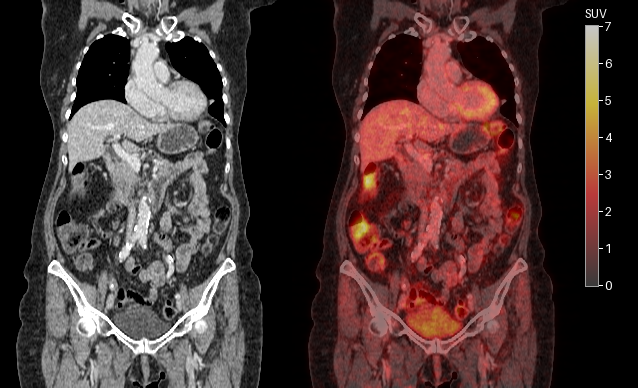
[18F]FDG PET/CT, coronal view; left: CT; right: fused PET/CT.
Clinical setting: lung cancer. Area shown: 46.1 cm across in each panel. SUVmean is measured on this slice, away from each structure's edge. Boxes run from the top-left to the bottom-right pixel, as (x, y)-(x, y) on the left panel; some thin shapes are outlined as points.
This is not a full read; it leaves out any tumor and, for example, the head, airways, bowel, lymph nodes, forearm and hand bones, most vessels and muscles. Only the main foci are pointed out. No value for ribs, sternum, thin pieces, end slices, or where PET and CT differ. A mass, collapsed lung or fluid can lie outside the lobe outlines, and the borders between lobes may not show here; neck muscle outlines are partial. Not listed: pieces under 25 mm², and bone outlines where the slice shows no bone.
The plane lies in the middle of the trunk.
| Structure | Location | Uptake |
|---|---|---|
| urinary bladder | (113, 307)-(169, 336) | peak SUV 4.1 in this picture |
| liver | (67, 99)-(172, 171) and (121, 139)-(139, 153) | SUVmean 2.6 |
| left lower lobe | (209, 101)-(225, 125) | - |
| right lower lobe | outline (77, 101) (89, 102) (80, 106) (77, 110) (73, 112) (70, 117) (71, 109) (73, 108) (74, 103) (76, 103) | - |
| right middle lobe | (74, 77)-(125, 102) | SUVmean 0.4 |
| left upper lobe | (165, 37)-(222, 102) | SUVmean 0.4 |
| right upper lobe | (77, 34)-(128, 78) | SUVmean 0.4 |
| pancreas | (109, 157)-(138, 190) and (155, 156)-(171, 173) | SUVmean 1.8 |
| stomach | (157, 124)-(199, 155) | SUVmean 1.1 |
| myocardium | outline (181, 79) (195, 82) (206, 97) (205, 110) (197, 119) (192, 121) (167, 119) (160, 111) (158, 104) (158, 101) (164, 103) (177, 116) (191, 116) (200, 108) (200, 96) (191, 85) (183, 83) (174, 89) (167, 89) (169, 82) (180, 81) | SUVmean 2.6 |
| right atrium | (123, 79)-(155, 117) | SUVmean 1.9 |
| left ventricle | (158, 84)-(199, 115) | SUVmean 2.6 |
| right ventricle | (148, 105)-(166, 121) | SUVmean 1.8 |
| aorta | (132, 43)-(159, 95) and (135, 193)-(150, 233) | SUVmean 1.9 |
| left iliac artery | (165, 255)-(173, 278) and (175, 292)-(178, 297) | - |
| left common iliac artery | (139, 232)-(145, 248) | - |
| right iliac artery | outline (134, 232) (138, 232) (138, 239) (135, 239) (131, 244) (129, 252) (124, 260) (118, 261) (118, 253) (127, 242) (128, 244) (131, 241) and (109, 285)-(113, 290) | SUVmean 1.8 |
| left external iliac vein | (176, 298)-(181, 308) | - |
| right external iliac vein | (106, 292)-(114, 308) | - |
| inferior vena cava | (125, 202)-(135, 235) | - |
| portal and splenic vein | outline (114, 135) (119, 135) (119, 138) (114, 141) (119, 144) (124, 152) (138, 157) (140, 163) (138, 170) (135, 170) (127, 160) (114, 153) (112, 149) (113, 141) (111, 140) and (153, 165)-(157, 171) | SUVmean 2.2 |
| pulmonary artery | (153, 62)-(168, 80) | SUVmean 1.9 |
| left gluteus medius | (223, 276)-(237, 320) | SUVmean 1.3 |
| right gluteus medius | (45, 283)-(61, 329) | SUVmean 1.4 |
| left gluteus minimus | (214, 279)-(225, 323) | SUVmean 1.0 |
| right gluteus minimus | (55, 277)-(72, 321) | SUVmean 1.0 |
| left iliopsoas | outline (216, 268) (215, 275) (200, 294) (197, 303) (189, 308) (184, 306) (179, 285) (183, 285) (186, 289) (191, 289) (193, 285) (210, 276) and (195, 334)-(211, 353) | SUVmean 0.9 |
| right iliopsoas | (71, 272)-(107, 308) and (74, 339)-(88, 359) | SUVmean 0.9 |
| left ilium, acetabulum and pubic bone | outline (228, 257) (233, 262) (234, 267) (219, 277) (211, 294) (206, 312) (201, 312) (194, 317) (191, 327) (186, 333) (172, 336) (154, 353) (145, 351) (146, 339) (153, 341) (164, 336) (182, 315) (200, 303) (201, 296) (207, 285) | SUVmean 1.1 |
| right ilium, acetabulum and pubic bone | outline (52, 261) (58, 261) (62, 269) (82, 292) (84, 299) (90, 306) (103, 313) (124, 336) (134, 341) (141, 341) (143, 350) (139, 353) (134, 353) (116, 335) (113, 333) (102, 335) (91, 320) (79, 314) (73, 294) (67, 283) (61, 276) (48, 271) (48, 266) | SUVmean 1.1 |
| left clavicle | (161, 17)-(176, 33) | SUVmean 0.8 |
| right clavicle | (123, 13)-(138, 33) | SUVmean 0.9 |
| left femur | (194, 317)-(205, 333) | - |
| right femur | (77, 317)-(95, 336) | SUVmean 0.8 |
| sternum | (157, 30)-(159, 33) | - |
| right ribs | (112, 28)-(122, 35) and (96, 36)-(102, 38) and (83, 47)-(87, 53) and (76, 62)-(80, 68) and (73, 79)-(74, 85) and (71, 92)-(74, 100) and (66, 109)-(70, 117) and (62, 133)-(66, 141) and (62, 156)-(66, 162) | - |
| left ribs | (179, 32)-(183, 36) and (193, 37)-(200, 40) and (210, 51)-(214, 57) and (217, 64)-(221, 70) and (222, 77)-(225, 85) and (223, 94)-(225, 102) and (225, 114)-(228, 123) and (226, 139)-(229, 147) and (226, 163)-(228, 171) | - |
On PET there is increased uptake at (131, 326)-(134, 329) and (140, 317)-(143, 318), in or next to the urinary bladder (highest among them: peak SUV 4.1 in this picture).
Further areas of uptake in the abdomen or pelvis: (62, 221)-(76, 237) and (72, 174)-(81, 186); highest among them: peak SUV 6.1 in this picture.